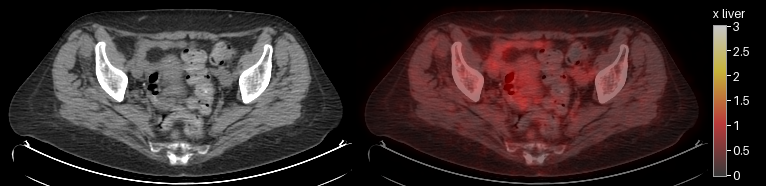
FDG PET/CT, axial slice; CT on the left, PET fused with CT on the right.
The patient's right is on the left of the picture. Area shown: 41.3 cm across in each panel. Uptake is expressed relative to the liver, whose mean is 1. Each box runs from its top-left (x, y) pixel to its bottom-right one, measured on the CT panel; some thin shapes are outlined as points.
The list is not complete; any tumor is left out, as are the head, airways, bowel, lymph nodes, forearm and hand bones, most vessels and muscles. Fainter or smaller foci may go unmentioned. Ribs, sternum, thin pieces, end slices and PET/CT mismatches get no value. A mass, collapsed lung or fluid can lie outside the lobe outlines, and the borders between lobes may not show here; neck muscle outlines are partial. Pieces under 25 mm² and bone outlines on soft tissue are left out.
The slice passes through the pelvis.
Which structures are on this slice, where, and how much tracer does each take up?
Structures:
Right external iliac artery: (130, 60) to (135, 66)
Left external iliac vein: (219, 71) to (231, 85)
Right external iliac vein: (132, 66) to (142, 77)
Left gluteus maximus: outline (297, 98) (300, 112) (294, 120) (264, 130) (223, 153) (215, 152) (217, 142) (253, 113); about 0.3 x liver
Right gluteus maximus: outline (60, 92) (86, 100) (125, 120) (140, 135) (148, 153) (141, 153) (118, 139) (66, 118) (60, 111); about 0.4 x liver
Left gluteus medius: (260, 44) to (307, 106); about 0.3 x liver
Right gluteus medius: (54, 41) to (94, 97); about 0.5 x liver
Left gluteus minimus: outline (280, 44) (286, 45) (287, 48) (284, 75) (274, 89) (262, 97) (274, 75) (275, 51); about 0.3 x liver
Right gluteus minimus: (78, 38) to (103, 92); about 0.5 x liver
Left iliopsoas muscle: (237, 35) to (268, 71); about 0.4 x liver
Right iliopsoas muscle: outline (97, 30) (105, 32) (126, 59) (126, 72) (110, 62) (104, 45) (96, 36); about 0.4 x liver
Left iliac bone: (239, 45) to (272, 102); about 0.5 x liver
Right iliac bone: (95, 42) to (127, 101); about 0.7 x liver
Sacrum: (150, 143) to (208, 163); about 0.3 x liver